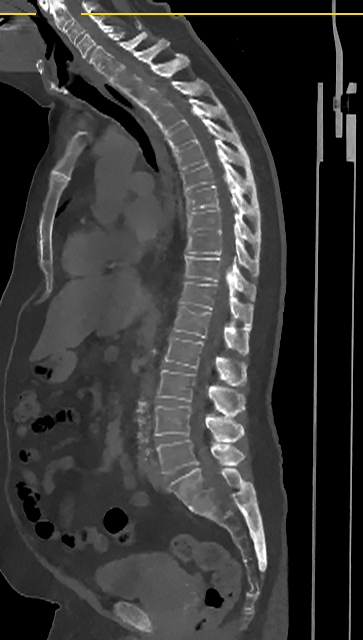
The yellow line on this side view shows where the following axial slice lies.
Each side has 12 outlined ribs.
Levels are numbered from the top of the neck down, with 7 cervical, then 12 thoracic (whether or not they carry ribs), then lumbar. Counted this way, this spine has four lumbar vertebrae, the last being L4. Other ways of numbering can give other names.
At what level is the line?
The slice is at C2.
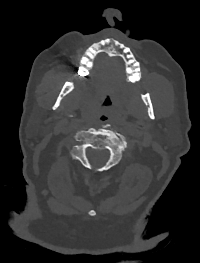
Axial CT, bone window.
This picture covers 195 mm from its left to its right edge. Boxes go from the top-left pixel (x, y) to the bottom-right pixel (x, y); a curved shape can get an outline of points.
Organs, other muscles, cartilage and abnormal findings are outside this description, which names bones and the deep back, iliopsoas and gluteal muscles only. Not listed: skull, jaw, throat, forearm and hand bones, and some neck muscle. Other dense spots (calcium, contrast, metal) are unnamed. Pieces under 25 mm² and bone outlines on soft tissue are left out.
C2 at (74, 128) to (125, 168) and (71, 144) to (87, 167). The part of C3 is at (88, 166) to (104, 174) and (71, 151) to (78, 160).